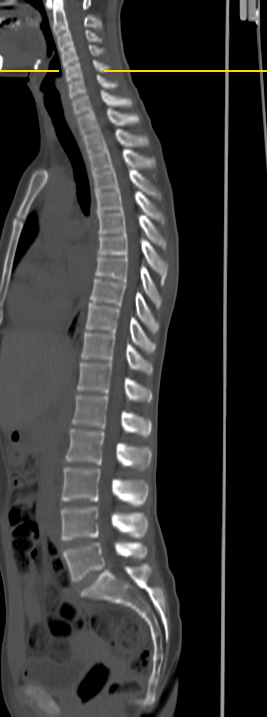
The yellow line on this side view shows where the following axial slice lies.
The line runs through the body of C5.
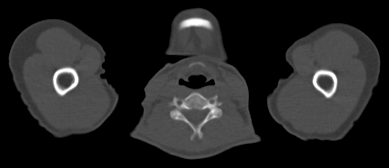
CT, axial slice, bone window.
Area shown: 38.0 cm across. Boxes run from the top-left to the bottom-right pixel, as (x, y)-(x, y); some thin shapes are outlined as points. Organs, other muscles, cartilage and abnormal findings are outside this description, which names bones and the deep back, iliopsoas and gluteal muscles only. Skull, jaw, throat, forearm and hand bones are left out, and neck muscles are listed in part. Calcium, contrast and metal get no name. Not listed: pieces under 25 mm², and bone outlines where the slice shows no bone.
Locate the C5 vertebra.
Outline (193, 92) (205, 98) (217, 95) (221, 114) (201, 125) (201, 137) (196, 134) (190, 139) (193, 129) (184, 120) (170, 116) (176, 108) (170, 103) (175, 97) (181, 100).
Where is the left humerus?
At (312, 68)-(337, 98).
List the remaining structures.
Right humerus: (52, 66)-(78, 96)